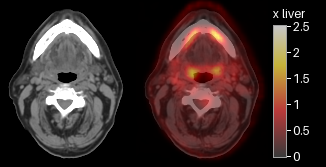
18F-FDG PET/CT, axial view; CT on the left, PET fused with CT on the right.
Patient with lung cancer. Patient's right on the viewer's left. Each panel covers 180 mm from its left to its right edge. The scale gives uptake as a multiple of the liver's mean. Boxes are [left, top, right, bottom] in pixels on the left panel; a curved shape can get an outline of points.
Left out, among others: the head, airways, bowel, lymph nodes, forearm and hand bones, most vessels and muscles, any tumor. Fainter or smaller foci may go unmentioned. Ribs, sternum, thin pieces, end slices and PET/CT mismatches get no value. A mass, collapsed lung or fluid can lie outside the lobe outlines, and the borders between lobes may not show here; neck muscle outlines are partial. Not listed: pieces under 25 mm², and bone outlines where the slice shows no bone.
Level of the upper cervical spine.
| Structure | Location |
|---|---|
| cervical vertebra | [46, 88, 83, 116] |
There is a focus of increased uptake at the level of the upper neck, over 4 cm in front of the spine (up to 1.8 x liver), at [75, 31, 85, 39]. Focal uptake at the level of the upper neck, right of the midline, in front of the spine, at [53, 69, 60, 76]: up to 1.7 x liver. Focal uptake at the level of the upper neck, left of the midline, in front of the spine, at [78, 69, 82, 72]: up to 1.5 x liver.